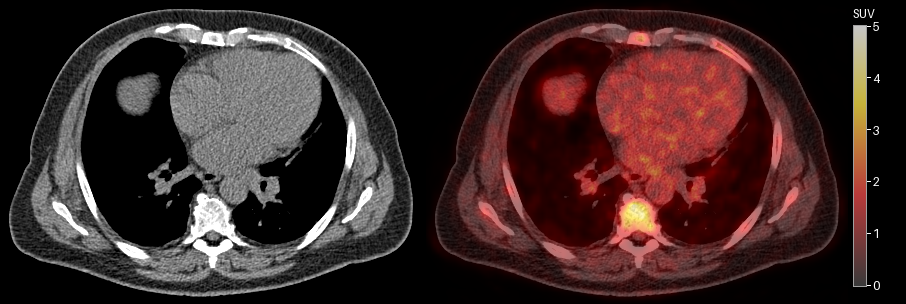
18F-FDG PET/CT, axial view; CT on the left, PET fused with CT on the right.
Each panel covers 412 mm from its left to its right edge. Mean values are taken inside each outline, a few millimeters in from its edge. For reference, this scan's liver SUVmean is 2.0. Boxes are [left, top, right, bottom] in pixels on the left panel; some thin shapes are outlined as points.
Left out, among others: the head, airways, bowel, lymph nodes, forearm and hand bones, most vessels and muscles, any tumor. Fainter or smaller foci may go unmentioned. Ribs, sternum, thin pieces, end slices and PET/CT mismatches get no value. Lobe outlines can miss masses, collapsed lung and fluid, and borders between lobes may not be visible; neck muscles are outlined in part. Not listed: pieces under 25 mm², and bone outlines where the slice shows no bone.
Level of the lung bases and upper abdomen.
Liver at [119, 79, 148, 112]. Left lower lobe, [233, 174, 337, 244] and [261, 170, 269, 175], SUVmean about 0.7, well below the liver. Right lower lobe, [84, 147, 200, 246] and [160, 171, 170, 179], SUVmean about 0.6, well below the liver. The right middle lobe is at [83, 39, 183, 162], SUVmean about 0.5, well below the liver. Left upper lobe outline 324,79 331,87 345,128 345,156 339,179 308,173 282,176 264,172 263,165 270,163 271,166 276,160 288,157 282,164 286,171 318,132 313,128 307,134 320,112: SUVmean about 0.6, well below the liver. Myocardium outline 283,56 297,56 311,67 319,84 319,102 311,122 298,139 269,151 266,145 291,131 307,107 310,88 303,71 293,63 285,64 268,77 250,100 233,107 233,100 264,65: SUVmean about 1.4, below the liver. Left atrium, [193, 123, 265, 171], SUVmean about 1.7, similar to the liver. The right atrium is at [170, 71, 224, 135], SUVmean about 1.5, below the liver. Left ventricle, [232, 64, 309, 144], SUVmean about 1.6, below the liver. Right ventricle [200, 49, 277, 101]: SUVmean about 1.5, below the liver. Aorta [220, 177, 248, 204]: SUVmean about 1.5, below the liver. Left deep back muscles, [220, 250, 262, 270], SUVmean about 0.9. Right deep back muscles, [161, 250, 206, 272], SUVmean about 0.8. Left scapula at [344, 188, 371, 221]. Right scapula: [53, 202, 86, 233]. The sternum is at [199, 32, 226, 45]. Vertebrae (parts of two levels), [195, 196, 228, 235] and [193, 242, 231, 255] and [209, 257, 215, 264], SUVmean about 3.4. The right ribs are at outline 78,167 82,171 94,199 97,218 90,210 84,196 83,188 79,182 and [183, 227, 197, 243] and [118, 244, 148, 258]. The left ribs are at [284, 39, 325, 72] and [346, 123, 354, 169] and outline 332,208 334,210 325,227 309,243 297,249 303,243 307,233 and [227, 225, 248, 245].